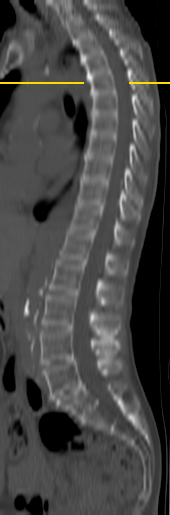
The yellow line on this side view shows where the following axial slice lies.
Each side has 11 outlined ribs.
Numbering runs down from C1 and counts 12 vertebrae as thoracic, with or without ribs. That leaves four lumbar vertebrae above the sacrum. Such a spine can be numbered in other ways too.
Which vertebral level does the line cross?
The line crosses the T5 vertebral body.
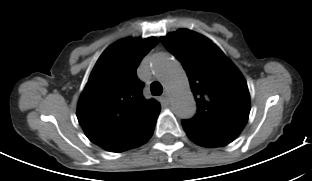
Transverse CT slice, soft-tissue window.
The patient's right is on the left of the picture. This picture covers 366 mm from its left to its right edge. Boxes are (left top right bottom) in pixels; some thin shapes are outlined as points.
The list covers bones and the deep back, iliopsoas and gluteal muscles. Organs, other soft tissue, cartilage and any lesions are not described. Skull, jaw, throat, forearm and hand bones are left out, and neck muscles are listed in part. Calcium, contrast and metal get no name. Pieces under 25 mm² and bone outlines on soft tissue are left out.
T5 vertebra at (156 111 180 136) and (153 143 182 155). Left 2nd rib: (199 29 223 51). The left 3rd rib is at (248 82 253 97). Left 4th rib: (249 108 255 122). The left 5th rib is at (226 137 242 150). Right 2nd rib: outline 96,49 101,49 98,50 99,56 92,66 83,88 80,90 83,73 93,51. Right 3rd rib: (71 115 77 127). Right 4th rib: (79 134 90 146). Right 5th rib at (104 152 120 158). Sternum: (143 20 165 37). The left scapula is at outline 272,96 278,97 276,102 267,108 264,119 249,140 246,149 242,151 241,148 263,117 267,99. The right scapula is at outline 42,115 51,115 55,119 60,132 70,142 86,155 98,161 89,164 83,163 85,160 83,154 60,134 57,127 51,121 43,120 41,118. The left deep back muscles are at (174 148 196 161). Right deep back muscles: (139 150 165 162).